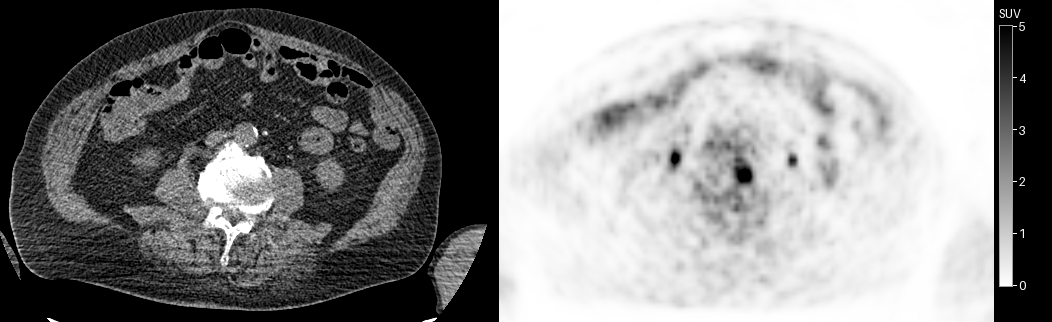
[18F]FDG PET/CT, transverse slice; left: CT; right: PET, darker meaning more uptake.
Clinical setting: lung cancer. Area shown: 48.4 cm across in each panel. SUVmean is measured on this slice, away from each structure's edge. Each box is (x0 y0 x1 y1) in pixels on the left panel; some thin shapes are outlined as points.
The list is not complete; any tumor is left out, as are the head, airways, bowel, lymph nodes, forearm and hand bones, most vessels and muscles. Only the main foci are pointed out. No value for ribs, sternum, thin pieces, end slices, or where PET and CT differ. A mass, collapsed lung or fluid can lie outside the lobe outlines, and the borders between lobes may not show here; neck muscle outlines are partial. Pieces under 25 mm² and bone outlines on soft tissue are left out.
The slice passes through the abdomen.
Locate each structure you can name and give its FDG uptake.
The left kidney is at (317 160 343 190), mean SUV 1.8. Right kidney at (133 149 159 167). Aorta, (234 123 257 145), mean SUV 1.4. The IVC is at (206 131 226 145). The left paraspinal muscles are at (234 237 308 285), mean SUV 0.7. Right paraspinal muscles (144 226 220 271): mean SUV 0.6. Left psoas muscle (274 169 302 220): mean SUV 0.7. Right psoas muscle (155 152 196 210): mean SUV 0.8. Vertebrae (parts of two levels) (198 147 269 202) and (241 200 270 213) and (202 208 220 227) and outline 221,217 231,226 244,223 250,226 247,232 238,233 230,242 224,265 221,264 221,257 227,236 223,229 215,225 216,219: mean SUV 1.7 away from the focus.
A focus of increased uptake lies in the spine, at (237 166 252 182); peak above the display maximum of SUV 5.
There is also increased uptake at (172 152 180 165) (peak above the display maximum of SUV 5).